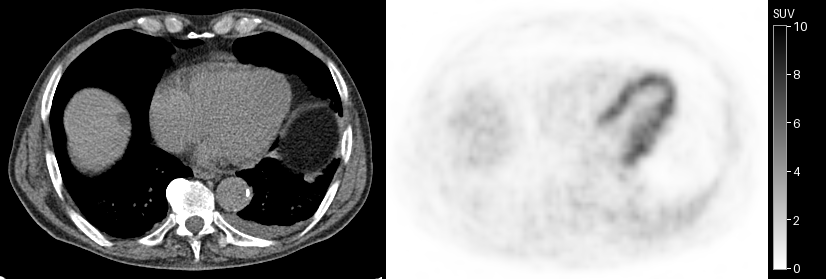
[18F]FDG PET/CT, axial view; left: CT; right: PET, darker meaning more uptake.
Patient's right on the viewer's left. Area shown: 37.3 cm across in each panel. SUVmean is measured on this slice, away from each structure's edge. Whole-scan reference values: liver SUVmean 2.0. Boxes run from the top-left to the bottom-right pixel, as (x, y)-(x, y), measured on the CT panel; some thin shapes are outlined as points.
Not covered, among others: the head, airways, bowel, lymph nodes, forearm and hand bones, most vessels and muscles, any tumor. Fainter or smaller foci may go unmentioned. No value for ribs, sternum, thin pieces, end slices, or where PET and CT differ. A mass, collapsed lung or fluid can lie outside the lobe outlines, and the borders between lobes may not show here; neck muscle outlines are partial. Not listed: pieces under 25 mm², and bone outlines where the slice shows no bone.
Chest.
[{"structure": "lower lobe of the left lung", "location": "(237, 158)-(337, 220) and (281, 219)-(288, 224) and (237, 207)-(245, 214)", "uptake": "mean SUV 0.4, well below the liver"}, {"structure": "lower lobe of the right lung", "location": "(51, 98)-(191, 237)", "uptake": "mean SUV 0.8, below the liver"}, {"structure": "middle lobe of the right lung", "location": "(54, 30)-(173, 109) and (174, 40)-(197, 46)", "uptake": "mean SUV 0.3, well below the liver"}, {"structure": "upper lobe of the left lung", "location": "outline (263, 33) (276, 33) (297, 44) (327, 67) (341, 103) (341, 114) (332, 108) (330, 99) (312, 93) (308, 84) (294, 71) (282, 71) (265, 62) (235, 56) (235, 41)", "uptake": "mean SUV 0.2, well below the liver"}, {"structure": "heart muscle", "location": "outline (258, 69) (274, 69) (284, 74) (293, 89) (293, 103) (284, 125) (264, 153) (256, 159) (240, 162) (234, 155) (256, 144) (282, 111) (286, 100) (282, 81) (274, 76) (258, 77) (240, 95) (233, 108) (215, 120) (210, 129) (206, 126) (206, 118) (235, 84)", "uptake": "mean SUV 4.2, well above the liver"}, {"structure": "left atrium", "location": "(194, 135)-(233, 163)", "uptake": "mean SUV 1.5, below the liver"}, {"structure": "right atrium", "location": "(149, 81)-(204, 153)", "uptake": "mean SUV 1.1, below the liver"}, {"structure": "left ventricle", "location": "(211, 77)-(285, 154)", "uptake": "mean SUV 3.2, above the liver"}, {"structure": "right ventricle", "location": "(180, 61)-(257, 120)", "uptake": "mean SUV 1.2, below the liver"}, {"structure": "aorta", "location": "(217, 177)-(250, 210)", "uptake": "mean SUV 1.1, below the liver"}, {"structure": "left paraspinal muscles", "location": "(201, 241)-(248, 259)", "uptake": "mean SUV 0.6"}, {"structure": "right paraspinal muscles", "location": "(146, 243)-(190, 260)", "uptake": "mean SUV 0.9"}, {"structure": "sternum", "location": "(189, 33)-(196, 37)"}, {"structure": "vertebrae (parts of two levels)", "location": "(166, 178)-(213, 234) and (189, 240)-(199, 257)"}, {"structure": "right ribs", "location": "(41, 70)-(59, 122) and (48, 154)-(62, 199) and outline (171, 214) (174, 217) (174, 225) (165, 232) (157, 243) (150, 245) (141, 242) (140, 240) (160, 228) and outline (74, 215) (87, 221) (111, 245) (101, 245) (84, 233) (72, 217)"}, {"structure": "left ribs", "location": "(329, 64)-(347, 99) and (342, 129)-(351, 162) and (308, 184)-(336, 228) and outline (216, 212) (240, 233) (270, 243) (240, 245) (231, 242) (226, 233) (215, 224)"}]